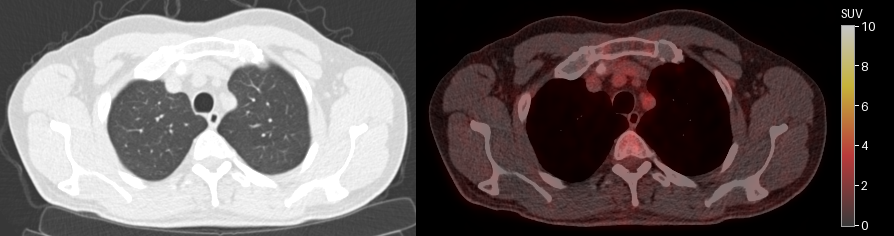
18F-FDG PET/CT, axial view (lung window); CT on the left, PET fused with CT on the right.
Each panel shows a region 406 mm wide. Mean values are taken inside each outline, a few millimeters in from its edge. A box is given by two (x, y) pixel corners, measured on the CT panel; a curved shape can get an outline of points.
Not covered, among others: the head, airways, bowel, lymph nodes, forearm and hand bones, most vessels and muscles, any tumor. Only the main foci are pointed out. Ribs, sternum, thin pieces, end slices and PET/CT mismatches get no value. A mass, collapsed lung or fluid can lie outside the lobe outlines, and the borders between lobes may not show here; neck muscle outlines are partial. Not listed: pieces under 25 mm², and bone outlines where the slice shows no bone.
The slice passes through the chest.
Outlined structures:
Left upper lobe: (216, 62)-(311, 173); SUVmean 0.5
Right upper lobe: (107, 79)-(208, 181); SUVmean 0.5
Left deep back muscles: (219, 177)-(249, 204); SUVmean 0.7
Right deep back muscles: (173, 179)-(208, 204); SUVmean 0.9
Right clavicle: (175, 61)-(186, 73)
Left scapula: outline (361, 124) (367, 128) (355, 138) (352, 154) (339, 178) (346, 195) (332, 200) (324, 187) (314, 186) (288, 205) (286, 200) (300, 185) (324, 179) (344, 164) (351, 146) (349, 130); SUVmean 0.7
Right scapula: outline (54, 120) (68, 125) (74, 160) (86, 171) (89, 169) (111, 180) (129, 199) (95, 174) (80, 174) (75, 194) (59, 187) (72, 170) (64, 137) (50, 125); SUVmean 0.8
Sternum: (174, 37)-(235, 60)
Vertebrae (parts of two levels): (195, 131)-(229, 159) and (218, 162)-(229, 169) and (195, 165)-(204, 169) and outline (193, 167) (204, 170) (205, 173) (217, 173) (218, 170) (229, 167) (215, 182) (215, 196) (217, 197) (215, 206) (212, 203) (212, 190) (209, 184) (193, 170) and (233, 173)-(248, 186); SUVmean 2.2
Right ribs: (135, 44)-(170, 79) and (99, 94)-(109, 121) and (121, 173)-(144, 187)
Left ribs: (247, 42)-(263, 62) and (295, 71)-(311, 102) and (301, 145)-(317, 172) and outline (235, 161) (271, 180) (272, 185) (267, 186) (252, 182)